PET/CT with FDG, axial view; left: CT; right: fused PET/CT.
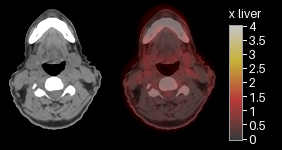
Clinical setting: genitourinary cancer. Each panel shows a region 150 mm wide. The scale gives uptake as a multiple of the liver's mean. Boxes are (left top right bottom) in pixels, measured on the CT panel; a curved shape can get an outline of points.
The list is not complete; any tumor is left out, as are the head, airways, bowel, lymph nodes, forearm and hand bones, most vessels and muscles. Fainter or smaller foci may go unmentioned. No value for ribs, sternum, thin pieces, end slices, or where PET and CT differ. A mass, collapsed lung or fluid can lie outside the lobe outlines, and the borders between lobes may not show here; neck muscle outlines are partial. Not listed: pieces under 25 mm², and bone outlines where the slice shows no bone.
Level of the middle cervical spine.
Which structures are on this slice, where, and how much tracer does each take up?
| Structure | Location |
|---|---|
| cervical vertebrae (parts of two levels) | (46 77 61 90) and (63 85 74 94) and (37 89 44 93) and (35 92 41 95) |